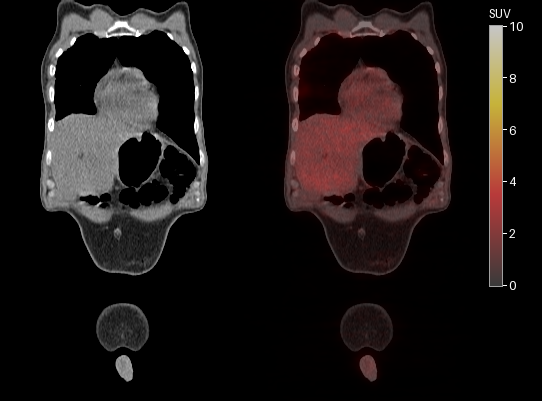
18F-FDG PET/CT, coronal slice; left: CT; right: fused PET/CT.
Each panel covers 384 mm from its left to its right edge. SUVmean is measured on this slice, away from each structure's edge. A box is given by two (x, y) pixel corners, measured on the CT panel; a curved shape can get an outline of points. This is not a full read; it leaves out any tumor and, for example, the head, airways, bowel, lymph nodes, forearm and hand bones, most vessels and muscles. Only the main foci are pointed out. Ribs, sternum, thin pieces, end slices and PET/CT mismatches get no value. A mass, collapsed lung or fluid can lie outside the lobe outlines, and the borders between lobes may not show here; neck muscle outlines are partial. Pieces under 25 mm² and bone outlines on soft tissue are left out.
The plane lies in the front part of the trunk.
The liver is at (51, 114)-(139, 200), SUVmean 1.8. Right middle lobe, (54, 73)-(103, 119), SUVmean 0.4, well below the liver. Right upper lobe (55, 34)-(116, 74): SUVmean 0.3, well below the liver. Stomach, (115, 133)-(164, 185), SUVmean 0.2, well below the liver. The myocardium is at (128, 86)-(160, 123), SUVmean 1.3, below the liver. The right atrium is at (93, 77)-(106, 98). Left ventricle (135, 92)-(155, 121): SUVmean 1.4, below the liver. Right ventricle, (99, 67)-(149, 121), SUVmean 1.4, below the liver. Sternum at (106, 22)-(138, 35). The right ribs are at (70, 37)-(74, 44) and (56, 49)-(61, 57) and (49, 66)-(54, 74) and (49, 88)-(53, 100) and (48, 120)-(52, 128) and (46, 150)-(49, 162). Left ribs: (168, 34)-(172, 38) and (183, 47)-(188, 53) and (191, 62)-(194, 72) and (195, 86)-(197, 98) and (194, 118)-(197, 130) and (200, 150)-(202, 162).